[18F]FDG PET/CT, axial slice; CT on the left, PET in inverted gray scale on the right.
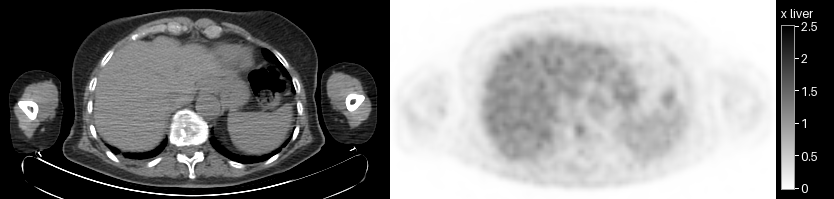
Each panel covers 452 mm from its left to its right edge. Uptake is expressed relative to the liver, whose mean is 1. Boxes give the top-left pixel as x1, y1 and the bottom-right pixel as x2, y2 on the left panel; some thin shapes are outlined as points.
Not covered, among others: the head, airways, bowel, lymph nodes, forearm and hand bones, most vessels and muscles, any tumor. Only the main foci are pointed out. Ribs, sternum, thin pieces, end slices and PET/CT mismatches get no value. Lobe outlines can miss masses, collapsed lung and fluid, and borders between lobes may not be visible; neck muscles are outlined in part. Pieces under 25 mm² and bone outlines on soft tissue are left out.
Level of the lung bases and upper abdomen.
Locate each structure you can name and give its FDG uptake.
| Structure | Location | Uptake |
|---|---|---|
| liver | x1=94 y1=36 x2=221 y2=150 | here 1.0 times the whole liver's mean |
| lower lobe of the left lung | outline 212,138 226,150 240,155 261,156 280,149 266,159 242,163 220,153 212,145 and x1=283 y1=140 x2=288 y2=146 | - |
| lower lobe of the right lung | outline 165,140 164,148 152,157 128,158 124,155 124,152 151,151 156,149 and x1=110 y1=147 x2=118 y2=152 | - |
| upper lobe of the left lung | x1=263 y1=49 x2=288 y2=75 | - |
| spleen | x1=227 y1=104 x2=292 y2=153 | about 0.7 x liver |
| stomach with its contents | x1=215 y1=79 x2=248 y2=109 | about 1.0 x liver |
| heart muscle | x1=238 y1=51 x2=252 y2=64 | - |
| right ventricle | x1=218 y1=45 x2=240 y2=62 | - |
| aorta | x1=195 y1=94 x2=220 y2=118 | about 0.8 x liver |
| IVC | x1=172 y1=96 x2=180 y2=101 | - |
| left paraspinal muscles | x1=196 y1=157 x2=237 y2=176 | about 0.4 x liver |
| right paraspinal muscles | x1=146 y1=159 x2=186 y2=176 | about 0.5 x liver |
| left humerus | x1=346 y1=94 x2=363 y2=110 | about 0.1 x liver |
| right humerus | x1=19 y1=100 x2=37 y2=119 | about 0.1 x liver |
| vertebrae (parts of two levels) | x1=175 y1=110 x2=194 y2=117 and outline 181,130 184,133 182,139 185,142 201,136 202,138 204,136 205,138 196,143 176,145 170,141 170,136 172,133 175,137 180,138 182,136 and x1=179 y1=154 x2=202 y2=177 | - |
| right ribs | x1=101 y1=52 x2=111 y2=65 and x1=89 y1=78 x2=95 y2=90 and x1=88 y1=102 x2=91 y2=112 and x1=90 y1=125 x2=95 y2=137 and x1=106 y1=152 x2=117 y2=161 and x1=147 y1=159 x2=160 y2=166 | - |
| left ribs | x1=276 y1=53 x2=288 y2=67 and x1=293 y1=78 x2=299 y2=92 and x1=297 y1=102 x2=302 y2=114 and x1=293 y1=127 x2=298 y2=139 and x1=266 y1=155 x2=278 y2=163 and x1=229 y1=161 x2=243 y2=167 | - |